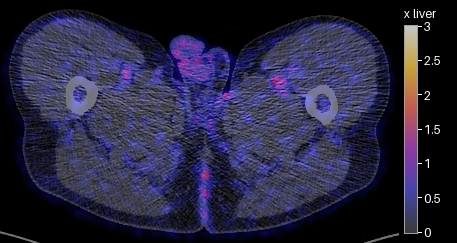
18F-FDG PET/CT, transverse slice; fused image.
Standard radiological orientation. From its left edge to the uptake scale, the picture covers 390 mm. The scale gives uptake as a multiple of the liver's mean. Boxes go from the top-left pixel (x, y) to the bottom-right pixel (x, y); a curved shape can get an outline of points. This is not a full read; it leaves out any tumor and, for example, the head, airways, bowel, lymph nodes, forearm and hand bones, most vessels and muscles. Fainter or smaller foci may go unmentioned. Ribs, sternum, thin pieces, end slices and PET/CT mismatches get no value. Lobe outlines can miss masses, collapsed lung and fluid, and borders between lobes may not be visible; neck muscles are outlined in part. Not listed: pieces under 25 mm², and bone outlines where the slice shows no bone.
Upper thighs.
| Structure | Location | Uptake |
|---|---|---|
| left gluteus maximus | (241, 138) to (346, 215) | mean uptake 0.2 times the liver's |
| right gluteus maximus | (58, 133) to (163, 212) | mean uptake 0.2 times the liver's |
| left femur | (305, 84) to (337, 125) | mean uptake 0.3 times the liver's |
| right femur | (65, 75) to (97, 115) | mean uptake 0.3 times the liver's |